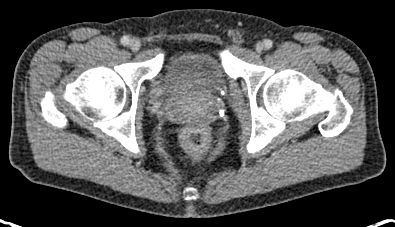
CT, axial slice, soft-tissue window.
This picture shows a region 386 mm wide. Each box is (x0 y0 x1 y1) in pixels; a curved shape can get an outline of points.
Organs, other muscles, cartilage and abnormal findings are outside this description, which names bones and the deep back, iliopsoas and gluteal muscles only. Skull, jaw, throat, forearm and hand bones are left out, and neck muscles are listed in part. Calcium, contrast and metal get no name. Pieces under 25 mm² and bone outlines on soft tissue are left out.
The slice passes through the pelvis.
Anatomy:
- Left acetabulum, superior pubic ramus and ischium: outline 224,50 240,61 273,70 257,88 256,103 284,119 284,129 254,152 248,150 252,129 248,90 239,77 231,77 221,66 218,53
- Right acetabulum, superior pubic ramus and ischium: outline 160,53 163,54 163,63 159,72 149,78 137,94 134,137 139,150 132,152 94,124 122,113 131,101 131,88 121,81 124,79 118,77 115,67 150,61
- Coccyx or lowest sacrum: (184 187 196 198)
- Left femur: (263 69 352 136)
- Right femur: (61 67 125 122) and (40 91 66 127)
- Left gluteus maximus: (208 131 362 200)
- Right gluteus maximus: (31 127 171 201)
- Right gluteus medius: (29 79 42 104)
- Left iliopsoas: (272 44 317 75)
- Right iliopsoas: (84 38 119 60)